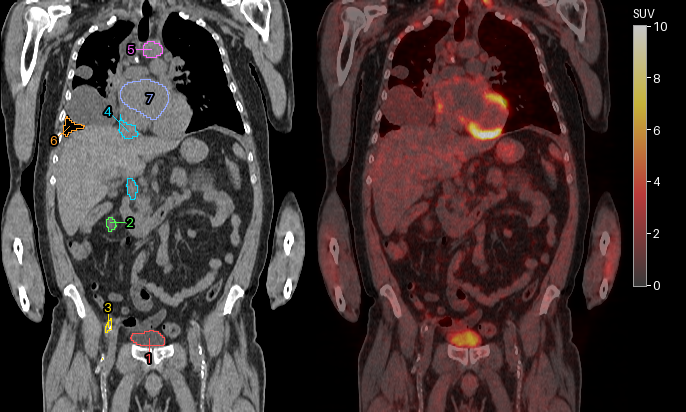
18F-FDG PET/CT, coronal reformat; left: CT; right: fused PET/CT.
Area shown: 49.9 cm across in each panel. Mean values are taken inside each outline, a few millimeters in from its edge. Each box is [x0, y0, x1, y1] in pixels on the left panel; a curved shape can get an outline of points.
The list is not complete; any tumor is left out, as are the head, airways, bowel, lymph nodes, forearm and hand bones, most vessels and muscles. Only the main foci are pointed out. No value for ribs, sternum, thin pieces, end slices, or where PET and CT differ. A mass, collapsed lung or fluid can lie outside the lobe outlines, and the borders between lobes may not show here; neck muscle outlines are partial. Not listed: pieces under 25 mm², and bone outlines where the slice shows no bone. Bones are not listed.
The plane lies in the middle of the trunk.
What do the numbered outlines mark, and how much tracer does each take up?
1: urinary bladder, peak SUV 6.7 in this picture
2: right kidney
3: right external iliac or femoral artery
4: inferior vena cava, SUVmean 1.1, below the liver
5: aorta, SUVmean 1.2, below the liver
6: right lower lobe
7: left atrium, SUVmean 1.4, similar to the liver
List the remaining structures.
Liver: [55, 124, 173, 235]; SUVmean 1.5
Left lower lobe: [185, 79, 243, 132]; SUVmean 0.7, below the liver
Right middle lobe: [72, 77, 107, 96]
Left upper lobe: [162, 13, 225, 96]; SUVmean 0.8, below the liver
Right upper lobe: [76, 21, 133, 76]; SUVmean 0.7, below the liver
Pancreas: [171, 167, 187, 184] and [138, 197, 148, 214]; SUVmean 1.6, similar to the liver
Spleen: [232, 142, 243, 156]; SUVmean 1.9, above the liver
Stomach: [180, 139, 207, 162]; SUVmean 2.3, above the liver
Myocardium: outline 173,94 179,94 187,101 191,112 189,123 179,136 161,136 155,132 152,126 153,122 171,129 179,123 182,117 181,110 171,98; SUVmean 6.0, well above the liver
Right atrium: [120, 107, 140, 124]; SUVmean 1.9, above the liver
Left ventricle: [155, 99, 181, 128]; SUVmean 2.0, above the liver
Left external iliac or femoral artery: [190, 318, 199, 336]
Left femoral artery: [200, 350, 201, 357]
Left external iliac or femoral vein: [188, 326, 199, 360]; SUVmean 0.8, below the liver
Right external iliac or femoral vein: [106, 324, 117, 362]; SUVmean 0.9, below the liver
Portal and splenic vein: [169, 176, 174, 183]
Pulmonary artery: [124, 66, 146, 78] and [150, 60, 166, 74]; SUVmean 0.8, below the liver
Left gluteus minimus: [232, 303, 236, 310]
Right gluteus minimus: [69, 302, 74, 315]
Left iliopsoas: [202, 296, 226, 357]; SUVmean 1.0
Right iliopsoas: [82, 305, 101, 357]; SUVmean 0.9
A focus of increased uptake lies in the lower neck, left of the midline, at [165, 0, 176, 8]; peak SUV 6.0 in this picture. A focus of increased uptake lies in the lower neck, right of the midline, at [119, 0, 127, 5]; peak SUV 4.7 in this picture. There is a focus of increased uptake in the lower neck or upper chest, right of the midline, next to a right rib (peak SUV 3.3 in this picture), at [97, 21, 104, 27]. Focal uptake in the chest, right of the midline, next to the right upper lobe and a right rib, at [83, 34, 86, 38]: peak SUV 3.3 in this picture. There is a focus of increased uptake in the lower neck or upper chest, left of the midline, next to the left upper lobe (peak SUV 3.0 in this picture), at [191, 17, 195, 20].